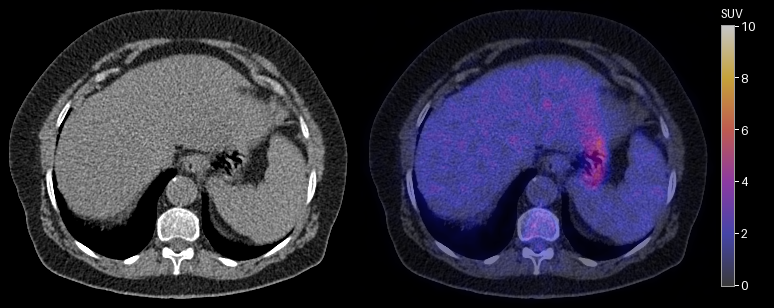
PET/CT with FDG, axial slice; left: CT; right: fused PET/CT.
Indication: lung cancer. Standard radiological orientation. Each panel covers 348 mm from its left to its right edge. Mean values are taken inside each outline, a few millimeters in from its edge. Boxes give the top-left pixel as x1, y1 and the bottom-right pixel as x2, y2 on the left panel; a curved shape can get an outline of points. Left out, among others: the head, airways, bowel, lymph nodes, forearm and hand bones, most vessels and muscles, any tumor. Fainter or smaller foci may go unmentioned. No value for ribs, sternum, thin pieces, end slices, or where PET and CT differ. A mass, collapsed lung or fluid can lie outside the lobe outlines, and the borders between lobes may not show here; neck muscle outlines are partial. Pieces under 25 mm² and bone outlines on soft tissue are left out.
Level of the lung bases and upper abdomen.
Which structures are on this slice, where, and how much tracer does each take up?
Anatomy and uptake:
- Liver: x1=56 y1=54 x2=256 y2=221; SUVmean about 2.0
- Left lower lobe: outline 203,210 208,226 223,241 239,247 272,247 259,255 239,260 225,255 213,246 203,230
- Right lower lobe: outline 168,171 175,173 156,199 152,235 138,252 125,258 103,255 77,240 66,227 54,188 62,206 77,224 91,231 115,233 134,218 151,185; SUVmean about 0.5
- Spleen: x1=213 y1=133 x2=305 y2=243; SUVmean about 1.7
- Stomach: x1=200 y1=125 x2=248 y2=190; SUVmean about 3.1; within 1 cm of its outline or inside it: peak SUV 5.4 in this picture
- Aorta: x1=165 y1=176 x2=196 y2=204; SUVmean about 1.3
- Inferior vena cava: x1=154 y1=156 x2=168 y2=167
- Left deep back muscles: x1=183 y1=254 x2=233 y2=278; SUVmean about 0.7
- Right deep back muscles: x1=123 y1=253 x2=172 y2=275; SUVmean about 0.8
- Vertebrae (parts of two levels): x1=157 y1=208 x2=198 y2=240 and x1=163 y1=247 x2=170 y2=253 and x1=186 y1=248 x2=193 y2=253 and x1=163 y1=251 x2=192 y2=273; SUVmean about 2.1
- Right ribs: x1=57 y1=100 x2=70 y2=124 and x1=46 y1=170 x2=55 y2=206 and x1=76 y1=241 x2=96 y2=256 and x1=123 y1=256 x2=138 y2=263
- Left ribs: x1=300 y1=116 x2=307 y2=136 and x1=308 y1=170 x2=315 y2=201 and x1=265 y1=237 x2=290 y2=255 and x1=220 y1=257 x2=236 y2=266